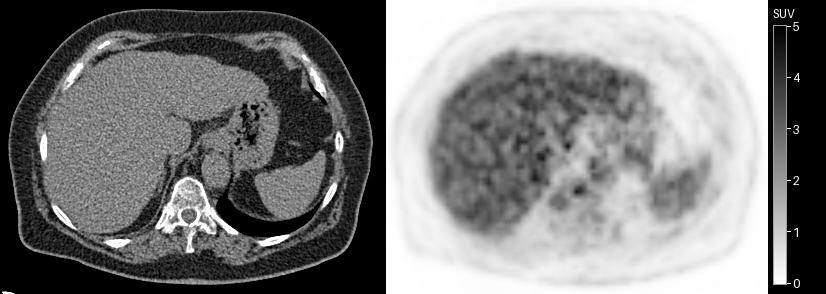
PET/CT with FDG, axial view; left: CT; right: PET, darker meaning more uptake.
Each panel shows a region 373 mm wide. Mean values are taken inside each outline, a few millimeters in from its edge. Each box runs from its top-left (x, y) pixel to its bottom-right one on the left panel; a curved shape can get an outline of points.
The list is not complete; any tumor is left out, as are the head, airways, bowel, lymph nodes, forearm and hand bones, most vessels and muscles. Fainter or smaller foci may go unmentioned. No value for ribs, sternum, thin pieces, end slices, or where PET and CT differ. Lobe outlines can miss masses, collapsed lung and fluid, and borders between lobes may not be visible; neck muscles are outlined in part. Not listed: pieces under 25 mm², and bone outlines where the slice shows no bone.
Lower chest and upper abdomen.
Right adrenal at (158, 168) to (166, 190). The liver is at (47, 50) to (266, 232), mean SUV 3.0. Lower lobe of the left lung outline (222, 196) (242, 216) (268, 224) (298, 219) (315, 210) (311, 218) (297, 229) (277, 235) (250, 235) (231, 226) (222, 215) (218, 207): mean SUV 0.8, well below the liver. Spleen, (255, 150) to (326, 218), mean SUV 2.4, below the liver. Stomach with its contents (210, 91) to (280, 167): mean SUV 2.2, below the liver. Aorta, (201, 153) to (229, 187), mean SUV 2.6, similar to the liver. The IVC is at (164, 137) to (178, 152). Left paraspinal muscles (196, 234) to (246, 258): mean SUV 0.9. The right paraspinal muscles are at (130, 233) to (184, 259), mean SUV 0.9. The vertebrae (parts of two levels) are at (162, 177) to (215, 233) and (187, 233) to (192, 252), mean SUV 2.3. Right ribs at (67, 67) to (78, 84) and (41, 131) to (46, 158) and (51, 203) to (73, 227) and (156, 208) to (168, 228) and (105, 239) to (129, 246). Left ribs: (316, 78) to (324, 95) and (336, 131) to (341, 150) and (324, 182) to (337, 206) and (210, 208) to (238, 233) and (259, 234) to (289, 246).